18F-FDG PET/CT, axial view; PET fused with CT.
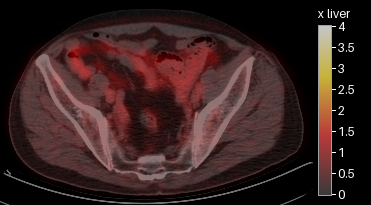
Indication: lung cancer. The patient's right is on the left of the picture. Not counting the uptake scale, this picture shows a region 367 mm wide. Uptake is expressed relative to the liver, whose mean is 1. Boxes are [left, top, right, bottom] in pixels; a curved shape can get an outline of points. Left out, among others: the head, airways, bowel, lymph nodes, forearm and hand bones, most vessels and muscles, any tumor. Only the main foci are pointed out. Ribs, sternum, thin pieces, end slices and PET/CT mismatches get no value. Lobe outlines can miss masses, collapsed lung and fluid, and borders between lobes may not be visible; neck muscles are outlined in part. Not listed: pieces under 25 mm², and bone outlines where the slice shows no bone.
Pelvis.
On this slice:
Left iliac artery: [195, 85, 198, 90]
Right iliac artery: [106, 90, 112, 92]
Left iliac vein: [190, 91, 198, 104]
Right iliac vein: [106, 93, 113, 103]
Left deep back muscles: [170, 177, 176, 180]
Left gluteus maximus: outline 268,130 274,132 275,138 265,150 207,178 198,181 190,178 232,143; mean uptake 0.3 times the liver's
Right gluteus maximus: outline 32,135 79,151 112,173 116,181 95,178 44,159 34,150 30,142; mean uptake 0.3 times the liver's
Left gluteus medius: [226, 72, 280, 139]; mean uptake 0.3 times the liver's
Right gluteus medius: outline 25,86 30,87 40,108 56,123 74,134 78,142 42,137 26,125 21,105 21,93; mean uptake 0.3 times the liver's
Left gluteus minimus: outline 260,64 268,72 257,102 245,115 231,121 251,89 254,68; mean uptake 0.3 times the liver's
Right gluteus minimus: outline 35,73 39,74 48,95 69,120 71,127 54,118 42,105 34,88; mean uptake 0.4 times the liver's
Left iliopsoas: [199, 51, 248, 100]; mean uptake 0.3 times the liver's
Right iliopsoas: [58, 69, 106, 105]; mean uptake 0.4 times the liver's
Left ilium: outline 249,58 253,59 245,98 209,153 195,166 198,116 222,93 238,68; mean uptake 0.4 times the liver's
Right ilium: outline 41,55 47,56 52,69 68,91 78,101 97,110 101,115 107,162 102,163 94,155 74,124 56,105 36,64; mean uptake 0.5 times the liver's
Sacrum: outline 104,120 122,158 129,162 145,156 160,155 166,161 175,161 195,123 193,166 185,172 168,172 161,178 151,179 141,179 134,172 116,171 109,160; mean uptake 0.3 times the liver's